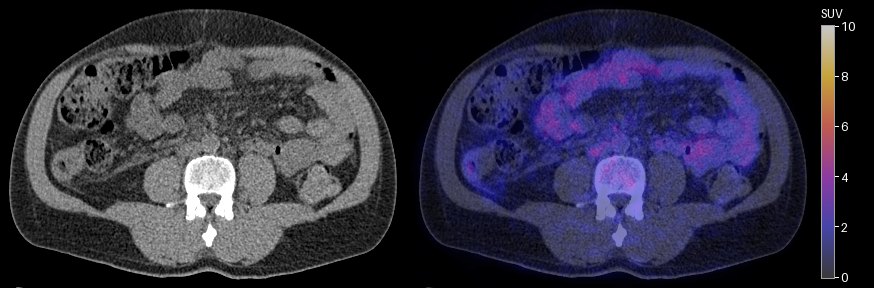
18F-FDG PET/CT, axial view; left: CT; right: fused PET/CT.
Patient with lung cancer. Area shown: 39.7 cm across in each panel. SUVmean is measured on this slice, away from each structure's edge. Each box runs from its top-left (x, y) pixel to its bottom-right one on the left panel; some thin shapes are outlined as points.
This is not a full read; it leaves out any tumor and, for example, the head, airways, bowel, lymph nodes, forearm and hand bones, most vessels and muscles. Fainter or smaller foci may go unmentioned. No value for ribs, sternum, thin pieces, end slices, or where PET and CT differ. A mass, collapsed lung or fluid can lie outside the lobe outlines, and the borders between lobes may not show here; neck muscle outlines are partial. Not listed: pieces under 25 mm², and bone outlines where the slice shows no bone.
Abdominal level.
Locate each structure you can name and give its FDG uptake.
Aorta (202, 134) to (219, 150): mean SUV 2.2. The IVC is at (179, 143) to (199, 154). Left paraspinal muscles (219, 211) to (278, 260): mean SUV 0.9. Right paraspinal muscles, (136, 211) to (202, 260), mean SUV 0.9. Left psoas muscle (239, 154) to (273, 200): mean SUV 1.0. The right psoas muscle is at (145, 157) to (181, 199), mean SUV 1.0. Vertebrae (parts of two levels), (185, 155) to (235, 219) and (196, 204) to (204, 216) and (216, 206) to (224, 214) and (203, 226) to (215, 245), mean SUV 2.4.